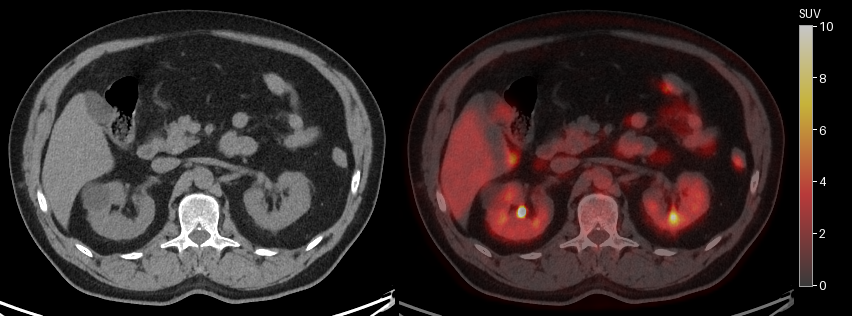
FDG PET/CT, axial slice; left: CT; right: fused PET/CT.
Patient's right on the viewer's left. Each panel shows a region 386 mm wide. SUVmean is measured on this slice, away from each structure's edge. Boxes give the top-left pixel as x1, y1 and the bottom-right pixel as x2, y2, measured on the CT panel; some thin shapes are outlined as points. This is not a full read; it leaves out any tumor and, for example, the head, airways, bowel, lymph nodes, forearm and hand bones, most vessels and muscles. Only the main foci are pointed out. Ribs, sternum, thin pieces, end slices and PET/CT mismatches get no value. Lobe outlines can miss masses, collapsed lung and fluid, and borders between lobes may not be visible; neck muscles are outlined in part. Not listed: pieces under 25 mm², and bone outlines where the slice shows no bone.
Abdomen.
[{"structure": "gallbladder", "location": "x1=85 y1=91 x2=110 y2=121", "uptake": "SUVmean 1.6"}, {"structure": "left kidney", "location": "x1=243 y1=172 x2=310 y2=229", "uptake": "SUVmean 3.2"}, {"structure": "right kidney", "location": "x1=85 y1=181 x2=154 y2=240", "uptake": "SUVmean 3.0"}, {"structure": "liver", "location": "x1=42 y1=93 x2=113 y2=226", "uptake": "SUVmean 2.2 away from the focus"}, {"structure": "pancreas", "location": "x1=160 y1=118 x2=196 y2=154", "uptake": "SUVmean 1.3"}, {"structure": "aorta", "location": "x1=194 y1=167 x2=213 y2=187", "uptake": "SUVmean 1.8"}, {"structure": "inferior vena cava", "location": "x1=151 y1=158 x2=179 y2=172", "uptake": "SUVmean 1.3"}, {"structure": "left deep back muscles", "location": "x1=205 y1=248 x2=288 y2=286", "uptake": "SUVmean 0.5"}, {"structure": "right deep back muscles", "location": "x1=103 y1=252 x2=194 y2=288", "uptake": "SUVmean 0.5"}, {"structure": "left psoas", "location": "x1=225 y1=218 x2=232 y2=230"}, {"structure": "right psoas", "location": "x1=165 y1=219 x2=174 y2=233"}, {"structure": "vertebra", "location": "x1=162 y1=194 x2=238 y2=252", "uptake": "SUVmean 1.6"}, {"structure": "right ribs", "location": "x1=37 y1=192 x2=45 y2=211 and x1=77 y1=245 x2=91 y2=256 and x1=122 y1=253 x2=142 y2=258"}, {"structure": "left ribs", "location": "x1=352 y1=173 x2=358 y2=191 and x1=307 y1=237 x2=321 y2=249 and x1=255 y1=249 x2=274 y2=255"}]
Increased uptake in or close to the left kidney lies at x1=268 y1=207 x2=285 y2=226; peak SUV 9.7 in this picture. Increased uptake in or close to the right kidney lies at x1=99 y1=213 x2=107 y2=224, x1=117 y1=205 x2=127 y2=218 and x1=134 y1=219 x2=139 y2=226; highest among them: peak above SUV 10, the top of the scale.
There is a focus of increased uptake at the edge of the liver (peak SUV 5.5 in this picture), at x1=110 y1=153 x2=117 y2=164.